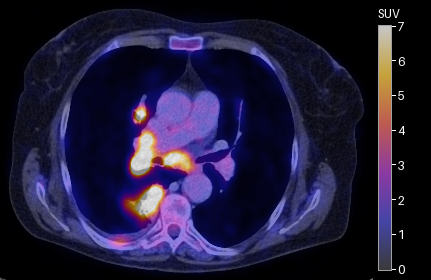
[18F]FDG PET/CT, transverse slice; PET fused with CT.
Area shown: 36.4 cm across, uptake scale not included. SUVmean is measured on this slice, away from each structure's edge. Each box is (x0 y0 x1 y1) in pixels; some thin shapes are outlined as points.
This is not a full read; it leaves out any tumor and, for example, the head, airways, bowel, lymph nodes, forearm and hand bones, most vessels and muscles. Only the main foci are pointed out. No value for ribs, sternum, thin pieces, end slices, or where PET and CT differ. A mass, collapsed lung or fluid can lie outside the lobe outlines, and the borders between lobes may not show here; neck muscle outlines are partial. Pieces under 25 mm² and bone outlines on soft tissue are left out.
The slice passes through the chest.
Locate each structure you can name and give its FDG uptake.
[{"structure": "left lower lobe", "location": "(193 168 279 245)", "uptake": "SUVmean 0.5"}, {"structure": "right lower lobe", "location": "outline 157,168 183,175 166,187 161,181 153,180 121,197 122,210 136,224 142,228 149,224 137,235 109,236 79,208 75,194 112,185 129,175 132,179 142,179", "uptake": "SUVmean 0.8"}, {"structure": "left upper lobe", "location": "(192 51 292 198)", "uptake": "SUVmean 0.5"}, {"structure": "right upper lobe", "location": "(66 61 174 195)", "uptake": "SUVmean 0.5"}, {"structure": "aorta", "location": "(156 91 189 122) and (183 172 212 202)", "uptake": "SUVmean 1.8"}, {"structure": "pulmonary artery", "location": "(146 89 219 151) and (221 159 234 176)", "uptake": "SUVmean 1.9"}, {"structure": "left deep back muscles", "location": "(178 245 206 259)"}, {"structure": "right deep back muscles", "location": "(140 243 168 256)"}, {"structure": "left scapula", "location": "(281 190 319 232)"}, {"structure": "right scapula", "location": "(36 183 67 229)"}, {"structure": "sternum", "location": "(169 36 203 49)"}, {"structure": "vertebrae (parts of two levels)", "location": "outline 169,196 182,197 188,203 185,233 200,248 183,239 176,241 181,228 175,222 166,226 171,241 163,239 144,247 147,240 163,230 161,208 and (170 242 177 250)"}, {"structure": "right ribs", "location": "(61 103 69 138) and (63 163 71 193) and (151 220 160 232) and outline 83,222 93,233 110,242 134,245 135,243 132,242 146,239 142,245 135,248 104,247 92,238"}, {"structure": "left ribs", "location": "(250 48 274 70) and (292 140 297 171) and (266 199 283 230) and outline 189,221 210,244 220,248 234,249 234,254 218,255 208,252 187,231"}]
An area of increased uptake lies in the chest, right of the midline, next to the right lower lobe and the right upper lobe, covering (129 130 194 177); peak above SUV 7, the top of the scale. A focus of increased uptake lies in the right lung field, in or next to the right lower lobe, at (124 185 165 220); peak above SUV 7, the top of the scale. Focal uptake in the right lung field, in or next to the right upper lobe, at (134 106 148 123): peak above SUV 7, the top of the scale.